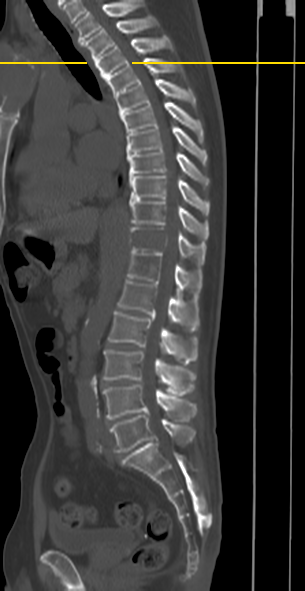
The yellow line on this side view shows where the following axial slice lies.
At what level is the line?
The line runs through the body of T3.
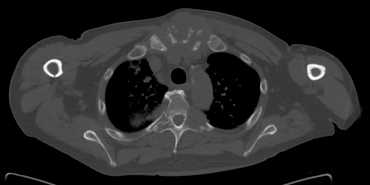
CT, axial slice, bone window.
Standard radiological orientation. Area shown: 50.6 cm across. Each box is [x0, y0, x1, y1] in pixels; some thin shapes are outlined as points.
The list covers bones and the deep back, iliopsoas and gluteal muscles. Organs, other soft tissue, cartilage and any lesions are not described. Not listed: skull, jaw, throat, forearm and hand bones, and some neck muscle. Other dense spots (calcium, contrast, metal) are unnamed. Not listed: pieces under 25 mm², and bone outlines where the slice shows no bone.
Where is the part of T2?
At [173, 90, 182, 91].
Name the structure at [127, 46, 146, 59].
Right 1st rib.
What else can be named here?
Left scapula: outline 269,124 273,124 275,126 275,132 259,138 251,150 247,154 244,154 244,152 251,147 264,128
T3 vertebra: [165, 92, 188, 114]
Right humerus: [43, 58, 62, 77]
Right 2nd rib: [104, 69, 112, 80]
Right deep back muscles: [150, 131, 174, 150]
Right scapula: outline 88,129 96,134 115,163 114,165 111,164 106,152 100,144 84,137 84,132
Left 3rd rib: [261, 80, 266, 93]
Part of T4: outline 171,115 176,126 180,126 185,117 188,123 196,124 201,128 200,131 184,130 176,142 175,151 175,134 170,129 161,132 154,131
Right clavicle: [149, 33, 166, 50]
Right 4th rib: [106, 128, 133, 140] and [141, 112, 165, 136]
Left 1st rib: [209, 36, 226, 51]
Left humerus: [306, 63, 325, 80]
Left 2nd rib: [241, 53, 251, 64]
Right 3rd rib: [98, 99, 105, 114]
Left 4th rib: [244, 107, 261, 130] and [204, 124, 214, 130]
Left deep back muscles: [181, 131, 205, 149]
Sternum: [163, 33, 175, 43] and [183, 30, 192, 42]
Left clavicle: [193, 30, 203, 49]